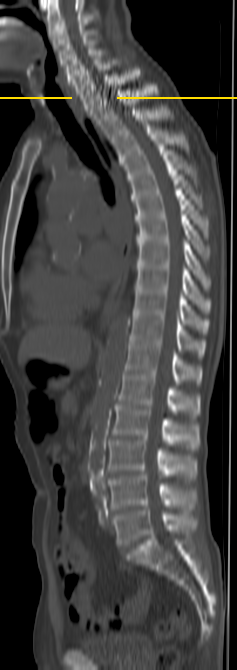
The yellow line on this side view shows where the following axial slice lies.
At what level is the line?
Level: C7.
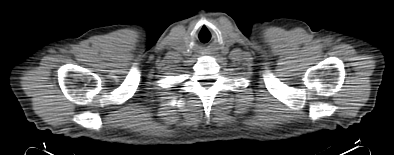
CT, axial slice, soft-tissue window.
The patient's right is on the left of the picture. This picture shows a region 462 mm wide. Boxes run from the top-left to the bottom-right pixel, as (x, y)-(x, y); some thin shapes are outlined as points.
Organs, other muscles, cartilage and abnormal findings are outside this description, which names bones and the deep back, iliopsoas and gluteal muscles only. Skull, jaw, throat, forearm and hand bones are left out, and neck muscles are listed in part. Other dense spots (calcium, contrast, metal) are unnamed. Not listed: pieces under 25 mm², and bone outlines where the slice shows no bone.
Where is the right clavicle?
At (101, 69)-(138, 105).
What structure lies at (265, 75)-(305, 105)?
Left clavicle.
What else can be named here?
Right deep back muscles: (180, 95)-(200, 122)
Left deep back muscles: (212, 92)-(235, 120)
Right scapula: (75, 112)-(100, 128) and (95, 95)-(102, 103)
Left 1st rib: (236, 78)-(248, 86)
C7 vertebra: (193, 56)-(219, 73)
Part of T1: outline (194, 76) (201, 76) (197, 82) (205, 90) (211, 88) (219, 77) (234, 79) (237, 88) (218, 90) (207, 115) (200, 97) (195, 92) (182, 90) (183, 84)
Right humerus: (58, 64)-(100, 105)
Left scapula: (306, 89)-(334, 118)
Left humerus: (304, 57)-(344, 96)
Right 1st rib: (159, 75)-(188, 88)